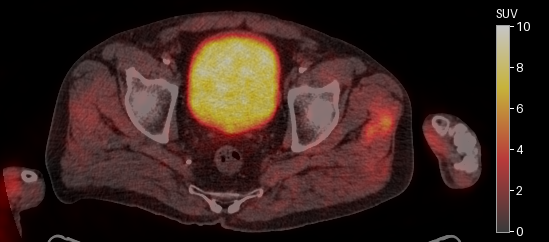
[18F]FDG PET/CT, transverse slice; fused image.
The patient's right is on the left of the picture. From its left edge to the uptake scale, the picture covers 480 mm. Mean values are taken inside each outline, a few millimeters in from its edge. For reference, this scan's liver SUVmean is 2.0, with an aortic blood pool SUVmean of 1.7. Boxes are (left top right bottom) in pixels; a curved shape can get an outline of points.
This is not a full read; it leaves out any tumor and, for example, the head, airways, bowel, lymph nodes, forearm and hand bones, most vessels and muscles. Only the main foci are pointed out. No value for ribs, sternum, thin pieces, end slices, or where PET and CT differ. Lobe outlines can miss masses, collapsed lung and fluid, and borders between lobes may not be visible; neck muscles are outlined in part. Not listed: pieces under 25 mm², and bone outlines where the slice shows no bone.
Pelvis.
Urinary bladder, (188 31 280 131), peak SUV 9.4 in this picture. Left external iliac or femoral artery at (300 59 310 72). Right external iliac or femoral artery: (161 52 170 63). Left external iliac or femoral vein at (289 67 299 80). Right external iliac or femoral vein: (171 61 176 71). The left gluteus maximus is at (248 165 387 217), SUVmean 1.2. Right gluteus maximus (64 142 194 209): SUVmean 0.8. The left gluteus medius is at (317 95 396 168), SUVmean 1.7 outside the foci. Right gluteus medius (71 79 117 151): SUVmean 1.5. Left gluteus minimus outline 357,89 368,90 364,114 356,126 333,146 321,148 345,115 352,93: SUVmean 1.3. Right gluteus minimus (98 76 139 135): SUVmean 1.4. Left iliopsoas (303 59 355 84): SUVmean 1.2. The right iliopsoas is at (115 47 166 77), SUVmean 0.9. Left ilium and acetabulum, (288 79 339 151), SUVmean 0.7. Right ilium and acetabulum (124 67 177 143): SUVmean 0.7. Sacrum outline 189,185 203,192 247,195 255,189 262,189 262,194 241,201 239,208 233,212 229,212 231,204 223,198 217,212 212,211 202,195 189,191: SUVmean 0.8.
There is a focus of increased uptake in the left gluteus medius (peak SUV 5.3 in this picture), at (377 115 391 130). Focal uptake in the left gluteus medius, at (368 126 375 135): peak SUV 4.5 in this picture.